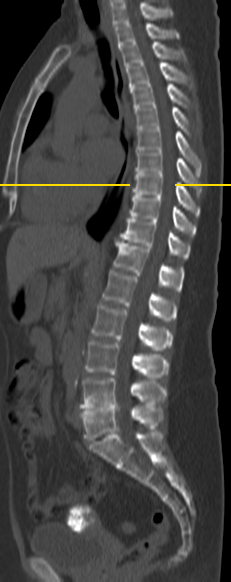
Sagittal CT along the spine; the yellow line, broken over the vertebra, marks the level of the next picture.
The line runs through the body of T9.
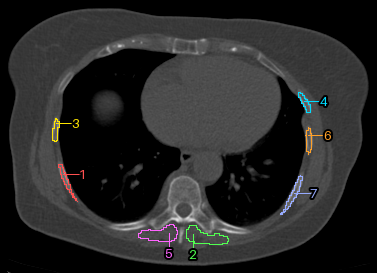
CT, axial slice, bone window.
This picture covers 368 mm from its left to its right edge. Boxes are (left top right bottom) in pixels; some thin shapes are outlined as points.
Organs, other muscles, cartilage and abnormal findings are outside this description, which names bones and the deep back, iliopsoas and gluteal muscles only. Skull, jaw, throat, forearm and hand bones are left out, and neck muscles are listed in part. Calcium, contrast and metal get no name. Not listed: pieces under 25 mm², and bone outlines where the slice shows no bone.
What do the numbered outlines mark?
1: right 8th rib
2: left deep back muscles
3: right 7th rib
4: left 6th rib
5: right deep back muscles
6: left 7th rib
7: left 8th rib
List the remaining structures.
Part of T8: (178 227 183 241)
T9 vertebra: (154 176 213 232)
Left 5th rib: (258 53 284 77)
Left 9th rib: (211 218 248 233)
Right 5th rib: (97 45 113 57)
Right 6th rib: (58 73 73 94)
Right 9th rib: (109 219 152 229)
Sternum: (172 39 200 54)